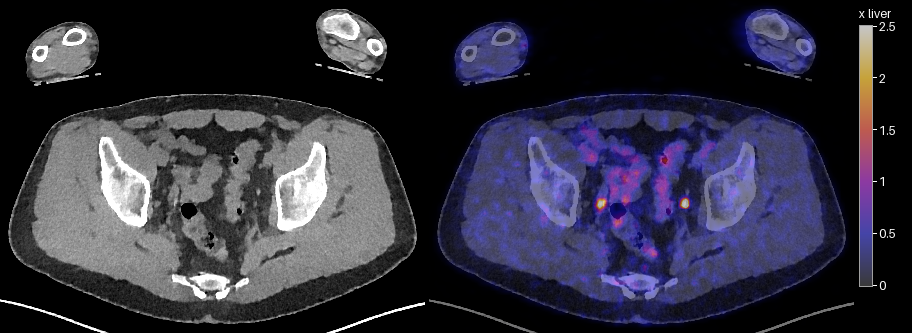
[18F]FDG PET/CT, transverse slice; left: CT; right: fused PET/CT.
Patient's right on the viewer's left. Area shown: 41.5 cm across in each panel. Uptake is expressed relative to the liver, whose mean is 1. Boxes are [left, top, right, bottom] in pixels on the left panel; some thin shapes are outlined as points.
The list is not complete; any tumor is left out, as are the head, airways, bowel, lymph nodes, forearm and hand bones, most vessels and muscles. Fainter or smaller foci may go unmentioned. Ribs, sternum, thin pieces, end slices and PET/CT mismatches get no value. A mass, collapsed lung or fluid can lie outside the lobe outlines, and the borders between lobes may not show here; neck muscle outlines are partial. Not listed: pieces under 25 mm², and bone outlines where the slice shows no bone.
The slice passes through the pelvis.
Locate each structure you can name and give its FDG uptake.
The left external iliac artery is at [273, 141, 284, 149]. Right external iliac artery: [150, 142, 159, 152]. Left external iliac vein: [263, 150, 272, 166]. Right external iliac vein: [156, 150, 169, 164]. Left gluteus maximus outline 385,204 389,211 390,237 375,254 303,278 267,297 246,295 246,288 266,265 297,248 329,244 353,235 374,210: mean uptake 0.2 times the liver's. Right gluteus maximus, outline 42,213 55,214 86,235 127,245 152,256 167,271 175,294 166,297 135,281 49,252 40,241 37,229, mean uptake 0.3 times the liver's. The left gluteus medius is at [314, 133, 386, 241], mean uptake 0.3 times the liver's. Right gluteus medius [39, 134, 93, 230]: mean uptake 0.2 times the liver's. Left gluteus minimus outline 333,141 344,174 344,187 335,212 326,221 313,226 320,205 327,197 331,177 330,144: mean uptake 0.3 times the liver's. The right gluteus minimus is at outline 82,134 92,141 96,181 115,218 108,217 89,203 77,177 77,142, mean uptake 0.3 times the liver's. The left iliopsoas is at [271, 125, 323, 172], mean uptake 0.3 times the liver's. Right iliopsoas, [99, 124, 155, 173], mean uptake 0.2 times the liver's. The left ilium and acetabulum are at [275, 143, 326, 231], mean uptake 0.3 times the liver's. The right ilium is at [98, 137, 150, 226], mean uptake 0.3 times the liver's. The sacrum is at [172, 275, 231, 298] and [234, 278, 248, 288], mean uptake 0.5 times the liver's.
Further areas of uptake in the abdomen or pelvis: [252, 199, 259, 207] and [168, 200, 175, 207]; highest among them: peak above 2.5 times the liver's mean, the top of the scale.